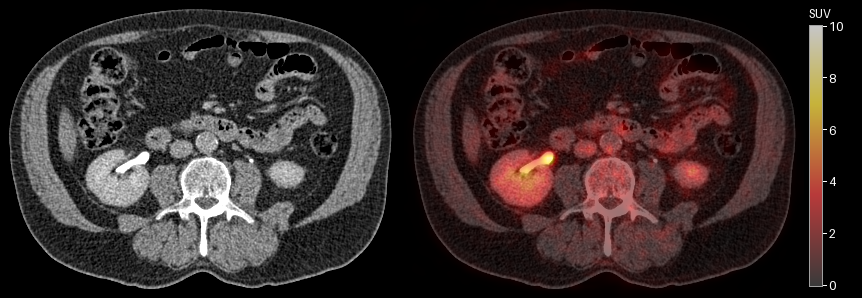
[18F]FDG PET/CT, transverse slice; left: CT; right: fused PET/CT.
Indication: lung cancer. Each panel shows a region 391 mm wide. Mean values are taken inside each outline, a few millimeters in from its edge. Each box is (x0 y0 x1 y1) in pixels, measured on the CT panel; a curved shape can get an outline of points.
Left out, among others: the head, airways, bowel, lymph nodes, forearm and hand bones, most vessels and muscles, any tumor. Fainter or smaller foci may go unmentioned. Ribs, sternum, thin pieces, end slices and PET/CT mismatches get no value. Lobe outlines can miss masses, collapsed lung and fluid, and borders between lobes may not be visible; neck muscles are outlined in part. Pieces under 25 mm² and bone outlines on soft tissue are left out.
Abdominal level.
Anatomy and uptake:
Left kidney: (268 161 303 186); SUVmean 3.1
Right kidney: (85 149 149 205); SUVmean 3.6
Liver: (57 109 76 160)
Aorta: (196 132 217 154); SUVmean 1.9
Inferior vena cava: (170 139 192 157); SUVmean 2.8
Left deep back muscles: (210 219 273 268); SUVmean 1.0
Right deep back muscles: (136 219 198 265); SUVmean 0.8
Left psoas: (234 161 260 206); SUVmean 0.9
Right psoas: (150 166 177 203); SUVmean 0.9
Vertebra: outline 202,158 217,159 226,167 230,179 227,198 252,219 248,222 238,214 227,218 226,211 208,217 204,230 206,254 201,252 202,226 197,212 190,211 186,217 181,217 178,211 168,211 156,218 162,210 184,197 182,173 193,159; SUVmean 2.3
Increased uptake in or close to the left kidney lies at (285 168 291 174); peak SUV 4.6 in this picture. Increased uptake in or close to the right kidney lies at (100 152 151 193); peak SUV 8.3 in this picture.